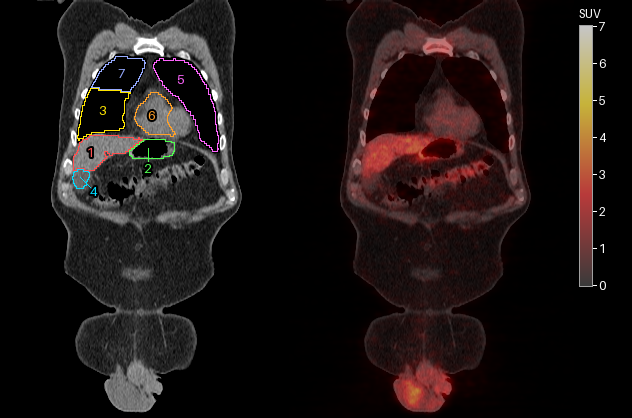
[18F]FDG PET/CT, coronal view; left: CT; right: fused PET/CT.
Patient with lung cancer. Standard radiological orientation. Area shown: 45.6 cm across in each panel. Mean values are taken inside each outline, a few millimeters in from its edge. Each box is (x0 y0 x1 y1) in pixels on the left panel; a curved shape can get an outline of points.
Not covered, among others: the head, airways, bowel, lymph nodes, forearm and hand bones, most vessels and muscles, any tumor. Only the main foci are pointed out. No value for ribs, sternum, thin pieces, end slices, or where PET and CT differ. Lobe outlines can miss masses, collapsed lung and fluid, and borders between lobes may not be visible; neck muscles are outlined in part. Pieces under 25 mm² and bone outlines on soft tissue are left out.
The plane lies in the front part of the trunk.
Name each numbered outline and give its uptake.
1: liver, SUVmean about 2.5
2: stomach, SUVmean about 1.2, below the liver
3: right middle lobe, SUVmean about 0.3, well below the liver
4: gallbladder, SUVmean about 1.3, below the liver
5: left upper lobe, SUVmean about 0.4, well below the liver
6: right ventricle, SUVmean about 0.9, well below the liver
7: right upper lobe, SUVmean about 0.4, well below the liver
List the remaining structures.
Myocardium: (168 107 191 134)
Left ventricle: (176 116 186 128)
Sternum: (134 37 162 55)
Right ribs: (110 52 114 59) and (93 69 98 78) and (82 90 86 98) and (75 109 79 119) and (71 131 76 145) and (64 159 69 166)
Left ribs: (181 51 188 59) and (200 71 206 80) and (211 90 216 100) and (217 114 220 125) and (219 135 224 149)